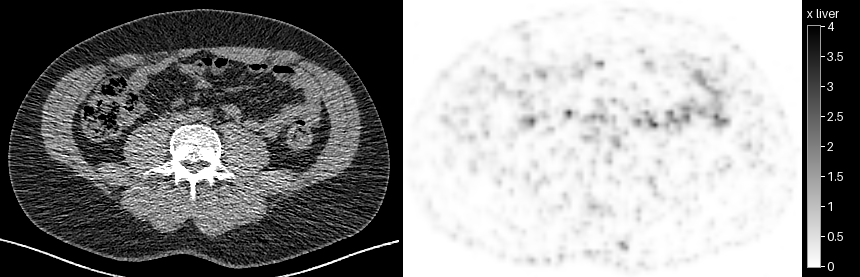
FDG PET/CT, axial view; CT on the left, PET in inverted gray scale on the right.
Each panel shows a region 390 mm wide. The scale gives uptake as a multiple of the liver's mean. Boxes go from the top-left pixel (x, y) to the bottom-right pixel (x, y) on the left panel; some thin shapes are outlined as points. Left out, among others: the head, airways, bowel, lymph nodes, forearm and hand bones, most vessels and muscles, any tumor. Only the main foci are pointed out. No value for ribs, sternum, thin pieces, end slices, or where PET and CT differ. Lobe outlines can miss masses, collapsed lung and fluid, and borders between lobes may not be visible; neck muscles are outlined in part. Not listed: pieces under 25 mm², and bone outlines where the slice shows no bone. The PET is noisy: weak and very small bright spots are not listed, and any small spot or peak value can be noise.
Abdominal level.
Left common iliac artery at (202, 110) to (213, 123). The right common iliac artery is at (189, 107) to (201, 118). The left deep back muscles are at (199, 182) to (262, 232), mean uptake 0.2 times the liver's. The right deep back muscles are at (125, 179) to (187, 229), mean uptake 0.2 times the liver's. Left psoas (222, 124) to (265, 170): mean uptake 0.2 times the liver's. Right psoas (125, 121) to (168, 166): mean uptake 0.2 times the liver's. Vertebra (145, 125) to (235, 194): mean uptake 0.5 times the liver's.